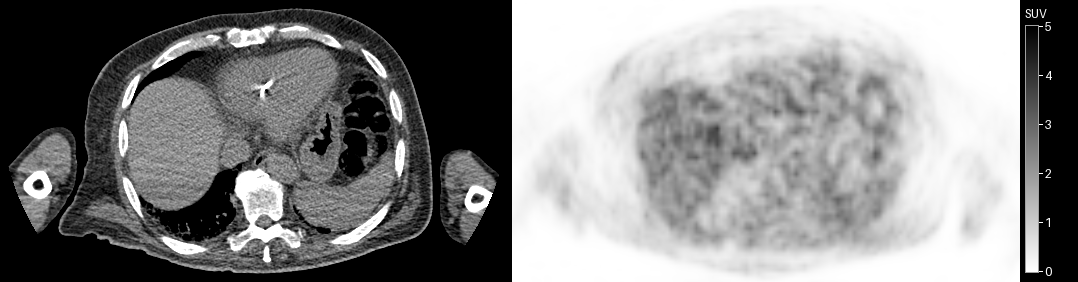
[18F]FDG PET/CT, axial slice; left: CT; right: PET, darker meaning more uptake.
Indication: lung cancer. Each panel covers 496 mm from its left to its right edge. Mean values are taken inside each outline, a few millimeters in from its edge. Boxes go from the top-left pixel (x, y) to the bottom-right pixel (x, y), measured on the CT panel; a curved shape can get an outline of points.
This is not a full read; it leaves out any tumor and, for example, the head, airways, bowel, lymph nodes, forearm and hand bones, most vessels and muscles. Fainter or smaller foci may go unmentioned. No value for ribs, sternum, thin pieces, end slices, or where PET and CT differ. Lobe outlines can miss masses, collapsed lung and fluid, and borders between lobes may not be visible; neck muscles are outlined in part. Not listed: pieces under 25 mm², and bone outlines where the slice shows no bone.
Level of the lung bases and upper abdomen.
Liver (128, 78) to (221, 209): SUVmean 2.3. Left lower lobe at (317, 227) to (329, 232). The right lower lobe is at (150, 170) to (236, 240), SUVmean 1.2. Right middle lobe: outline (191, 52) (199, 54) (185, 61) (169, 75) (146, 83) (136, 92) (139, 85) (154, 70). The spleen is at (296, 158) to (392, 228), SUVmean 2.0. Stomach, (300, 102) to (341, 181), SUVmean 1.6. Myocardium, (263, 55) to (336, 137), SUVmean 2.1. The left ventricle is at (314, 67) to (326, 78). Right ventricle (217, 48) to (307, 118): SUVmean 1.8. The aorta is at (267, 153) to (296, 183), SUVmean 2.0. Inferior vena cava, (220, 141) to (249, 166), SUVmean 2.6. Left deep back muscles (271, 241) to (318, 260): SUVmean 0.8. Right deep back muscles, (219, 241) to (261, 260), SUVmean 0.8. The left humerus is at (465, 185) to (491, 212), SUVmean 0.6. The right humerus is at (24, 170) to (51, 198), SUVmean 0.8. Sternum: (233, 29) to (265, 46). Vertebrae (parts of two levels) (231, 176) to (299, 249) and (263, 245) to (269, 261): SUVmean 1.8. Right ribs: (153, 48) to (173, 67) and (122, 76) to (138, 107) and (119, 121) to (127, 155) and (123, 178) to (142, 217) and (163, 238) to (206, 254). Left ribs: (325, 35) to (341, 47) and (364, 52) to (386, 77) and (390, 92) to (401, 123) and (396, 141) to (403, 177) and outline (385, 207) (383, 218) (358, 240) (350, 243) (331, 241) (366, 224).